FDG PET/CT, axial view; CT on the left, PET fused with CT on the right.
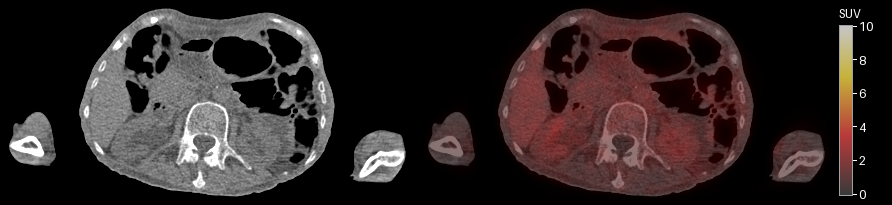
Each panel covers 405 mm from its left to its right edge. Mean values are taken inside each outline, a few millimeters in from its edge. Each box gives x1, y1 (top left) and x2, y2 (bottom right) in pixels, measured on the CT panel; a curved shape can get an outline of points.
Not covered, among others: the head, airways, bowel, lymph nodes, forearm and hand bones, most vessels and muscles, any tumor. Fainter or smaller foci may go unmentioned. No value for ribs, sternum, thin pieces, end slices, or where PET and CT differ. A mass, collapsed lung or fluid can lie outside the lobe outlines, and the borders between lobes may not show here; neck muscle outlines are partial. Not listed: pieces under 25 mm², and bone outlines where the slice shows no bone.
The slice passes through the abdomen.
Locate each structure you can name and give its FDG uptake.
Outlined structures:
- Left kidney: x1=260 y1=135 x2=274 y2=157
- Right kidney: x1=112 y1=121 x2=148 y2=157; SUVmean 1.9
- Liver: x1=91 y1=67 x2=130 y2=146; SUVmean 1.7
- Pancreas: x1=163 y1=72 x2=188 y2=95; SUVmean 1.4
- Stomach: x1=272 y1=33 x2=301 y2=68; SUVmean 0.2
- Aorta: x1=212 y1=85 x2=230 y2=100; SUVmean 1.6
- Inferior vena cava: x1=178 y1=90 x2=193 y2=104
- Left deep back muscles: x1=208 y1=162 x2=257 y2=192; SUVmean 0.8
- Right deep back muscles: x1=143 y1=156 x2=193 y2=186; SUVmean 0.8
- Left psoas: x1=232 y1=124 x2=236 y2=135
- Right psoas: x1=174 y1=121 x2=179 y2=135
- Left humerus: x1=359 y1=150 x2=403 y2=176; SUVmean 0.8
- Right humerus: x1=11 y1=136 x2=43 y2=156; SUVmean 0.7
- Vertebrae (parts of two levels): x1=177 y1=101 x2=250 y2=168 and x1=186 y1=152 x2=197 y2=161 and x1=205 y1=155 x2=216 y2=165 and x1=194 y1=173 x2=204 y2=186; SUVmean 1.4
- Right ribs: x1=114 y1=41 x2=120 y2=49 and x1=100 y1=61 x2=105 y2=69 and x1=92 y1=78 x2=97 y2=86 and x1=84 y1=107 x2=88 y2=115 and x1=95 y1=142 x2=102 y2=152
- Left ribs: x1=314 y1=58 x2=317 y2=66 and x1=318 y1=82 x2=324 y2=91 and x1=320 y1=116 x2=325 y2=126 and x1=306 y1=152 x2=314 y2=161